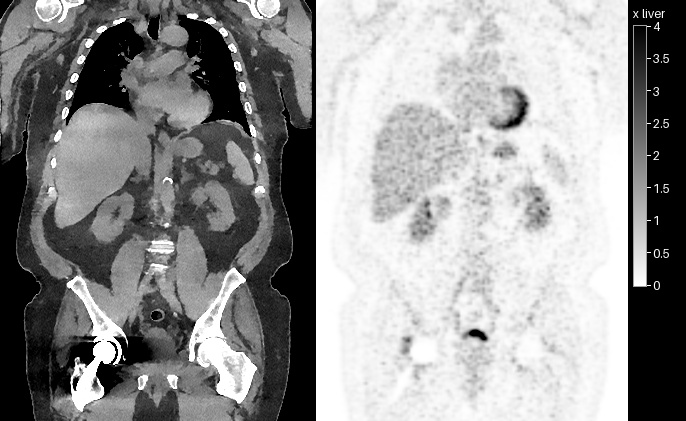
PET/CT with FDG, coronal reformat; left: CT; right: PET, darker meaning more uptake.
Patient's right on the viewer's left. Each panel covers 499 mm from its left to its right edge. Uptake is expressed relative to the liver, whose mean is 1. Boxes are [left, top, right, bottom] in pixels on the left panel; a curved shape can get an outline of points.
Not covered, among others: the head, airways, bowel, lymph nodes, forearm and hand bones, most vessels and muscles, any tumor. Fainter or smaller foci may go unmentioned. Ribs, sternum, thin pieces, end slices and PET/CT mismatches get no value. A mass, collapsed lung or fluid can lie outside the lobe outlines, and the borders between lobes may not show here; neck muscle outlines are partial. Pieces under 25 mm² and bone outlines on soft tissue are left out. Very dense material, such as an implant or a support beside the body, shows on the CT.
The plane lies in the middle of the trunk.
Left adrenal gland at [180, 166, 191, 181]. Right adrenal gland at [130, 176, 139, 181]. The urinary bladder is at [147, 331, 174, 354], peak above 4 times the liver's mean, the top of the scale. Left kidney, [192, 181, 234, 229], mean uptake 1.5 times the liver's. The right kidney is at [91, 192, 132, 240], mean uptake 1.4 times the liver's. Liver [54, 102, 151, 226]: mean uptake on this slice 1.0 times the whole liver's mean. Left lower lobe, [205, 95, 249, 133], mean uptake 0.2 times the liver's. The right lower lobe is at outline 77,87 113,92 122,99 127,100 123,105 107,103 104,100 85,101 77,106 66,120, mean uptake 0.2 times the liver's. Right middle lobe [79, 76, 127, 98]: mean uptake 0.3 times the liver's. Left upper lobe [180, 17, 238, 99]: mean uptake 0.2 times the liver's. Right upper lobe [77, 21, 142, 86]: mean uptake 0.2 times the liver's. Pancreas at [208, 166, 218, 173]. The spleen is at [225, 140, 254, 184], mean uptake 0.7 times the liver's. Stomach [171, 136, 202, 156]: mean uptake 1.2 times the liver's. The myocardium is at outline 196,90 203,91 209,100 209,108 204,119 187,128 173,126 169,123 169,116 177,121 185,121 192,119 199,113 202,108 202,101 198,96 192,94, mean uptake 2.8 times the liver's. Left atrium [141, 79, 189, 113]: mean uptake 0.9 times the liver's. Right atrium [134, 97, 156, 119]: mean uptake 0.8 times the liver's. Left ventricle [171, 94, 201, 120]: mean uptake 1.0 times the liver's. Aorta [155, 156, 174, 214] and [161, 25, 187, 45]: mean uptake 0.9 times the liver's. Left iliac artery at [169, 274, 173, 290]. The left iliac vein is at [157, 275, 181, 311], mean uptake 0.9 times the liver's. Right iliac vein, outline 145,274 150,275 150,280 147,288 140,296 135,318 130,323 129,315 134,306 136,292, mean uptake 1.0 times the liver's. The inferior vena cava is at [135, 151, 150, 176] and [136, 116, 154, 139], mean uptake 0.8 times the liver's. Portal and splenic vein: [203, 161, 209, 166]. Pulmonary artery, [146, 51, 182, 74], mean uptake 0.9 times the liver's. The left gluteus medius is at [235, 285, 258, 344], mean uptake 0.3 times the liver's. Right gluteus medius [56, 300, 74, 344]: mean uptake 0.3 times the liver's. Left gluteus minimus, [221, 299, 241, 348], mean uptake 0.4 times the liver's. Right gluteus minimus [73, 295, 89, 336]: mean uptake 0.2 times the liver's. The left iliopsoas is at [176, 230, 224, 318], mean uptake 0.2 times the liver's. Right iliopsoas, [86, 239, 142, 324], mean uptake 0.2 times the liver's. Left ilium and acetabulum outline 232,267 245,280 229,294 221,311 218,322 223,336 221,341 206,340 203,344 196,344 193,349 193,355 195,359 198,357 203,365 196,359 190,361 188,359 190,355 188,345 190,344 190,337 197,319 216,298 227,272: mean uptake 0.4 times the liver's. Left inferior pubic (ischiopubic) ramus [167, 375, 176, 389]: mean uptake 0.3 times the liver's. Right hip bone, outline 79,275 84,281 93,303 108,319 119,327 126,337 126,343 120,346 121,353 116,361 117,351 115,348 113,350 105,345 96,345 98,341 94,340 92,335 94,325 91,317 80,297 66,285 68,281, mean uptake 0.4 times the liver's. Right inferior pubic (ischiopubic) ramus at [138, 375, 147, 389]. Left femur [198, 337, 256, 401]: mean uptake 0.2 times the liver's. Right femur [71, 341, 114, 410]: mean uptake 0.1 times the liver's. Left humerus, [257, 0, 279, 15], mean uptake 0.1 times the liver's. The right humerus is at [35, 0, 61, 20], mean uptake 0.1 times the liver's. The left scapula is at outline 238,0 256,0 256,8 262,16 252,15 249,5 244,0, mean uptake 0.3 times the liver's. Right scapula [58, 0, 82, 20]: mean uptake 0.6 times the liver's. The vertebrae (parts of two levels) are at [152, 240, 171, 243] and [148, 249, 171, 253] and [151, 264, 159, 265]. Right ribs: [113, 17, 124, 23] and [96, 26, 106, 31] and [85, 40, 92, 46] and [77, 55, 83, 63] and [70, 74, 76, 81] and [65, 90, 71, 99] and [62, 107, 67, 119] and [54, 131, 60, 141] and [51, 159, 55, 168] and [48, 187, 53, 193]. The left ribs are at [187, 14, 196, 18] and [205, 17, 215, 23] and [219, 29, 227, 35] and [229, 44, 235, 50] and [235, 62, 240, 70] and [239, 82, 245, 91] and [244, 102, 250, 113] and [249, 125, 255, 136] and [256, 154, 259, 163] and [255, 186, 263, 195].
On PET there is increased uptake at [148, 329, 170, 340], in or next to the urinary bladder (peak above 4 times the liver's mean, the top of the scale). On PET there is increased uptake at [219, 197, 224, 201], [221, 216, 223, 221] and [222, 210, 228, 215], in or next to the left kidney (highest among them: peak uptake 2.9 times the liver's mean). On PET there is increased uptake at [104, 230, 110, 233], [108, 201, 112, 206] and [109, 211, 114, 218], in or next to the right kidney (brightest of these: peak uptake 3.4 times the liver's mean).
There is increased uptake at [89, 337, 93, 341] (peak uptake 2.8 times the liver's mean).